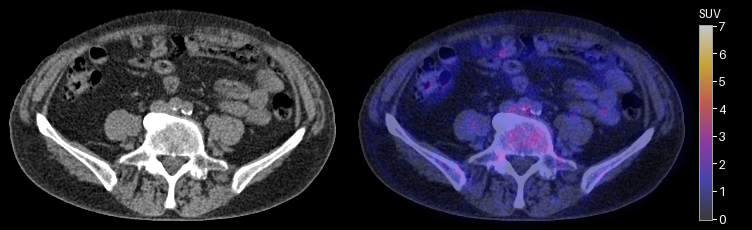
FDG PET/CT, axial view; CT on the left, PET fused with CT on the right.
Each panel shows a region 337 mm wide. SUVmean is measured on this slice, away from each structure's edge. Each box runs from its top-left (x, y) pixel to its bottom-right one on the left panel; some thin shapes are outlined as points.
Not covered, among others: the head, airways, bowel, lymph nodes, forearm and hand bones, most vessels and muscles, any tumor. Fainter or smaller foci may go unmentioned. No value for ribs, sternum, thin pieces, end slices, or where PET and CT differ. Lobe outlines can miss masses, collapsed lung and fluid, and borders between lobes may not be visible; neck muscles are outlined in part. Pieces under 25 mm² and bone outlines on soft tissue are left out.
Lower abdomen, at the iliac crests.
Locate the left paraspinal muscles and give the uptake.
At (179, 183) to (227, 214); mean SUV 0.8.
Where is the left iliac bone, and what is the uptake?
Outline (301, 127) (304, 127) (303, 136) (291, 149) (259, 169) (241, 191) (235, 193) (231, 189) (233, 177) (241, 167) (271, 155); mean SUV 1.3.
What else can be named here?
Right common iliac artery: (168, 97) to (181, 109)
Right common iliac vein: (153, 103) to (163, 109)
Right psoas muscle: (105, 110) to (140, 140); mean SUV 1.3
Right paraspinal muscles: (119, 175) to (164, 213); mean SUV 0.7
Left common iliac artery: (182, 101) to (192, 114)
Vertebra: outline (151, 113) (195, 124) (204, 152) (208, 157) (224, 161) (227, 167) (208, 169) (206, 177) (199, 177) (197, 171) (187, 169) (175, 180) (174, 206) (165, 206) (170, 186) (163, 174) (158, 171) (151, 173) (143, 163) (138, 166) (121, 162) (124, 155) (134, 152) (144, 143) (148, 132) (144, 120) (149, 120); mean SUV 1.9
Left gluteus medius: (258, 172) to (269, 180)
Left psoas muscle: (207, 115) to (241, 146); mean SUV 1.0
Right gluteus medius: outline (44, 138) (86, 166) (97, 178) (97, 183) (85, 182) (68, 171) (45, 148) (42, 143); mean SUV 0.6
Right iliac bone: outline (36, 113) (46, 118) (65, 143) (103, 161) (112, 169) (117, 182) (110, 191) (83, 162) (39, 129); mean SUV 1.4